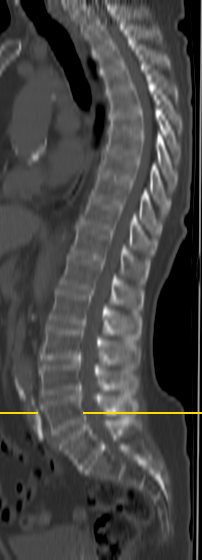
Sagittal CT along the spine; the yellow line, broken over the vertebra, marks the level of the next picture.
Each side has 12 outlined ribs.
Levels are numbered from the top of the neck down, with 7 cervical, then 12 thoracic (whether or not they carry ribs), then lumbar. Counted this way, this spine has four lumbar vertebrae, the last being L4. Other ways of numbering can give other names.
Level: L4.
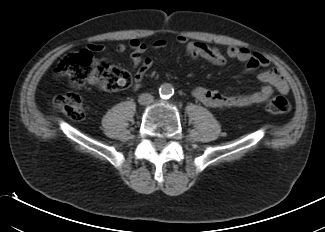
Transverse CT slice, soft-tissue window.
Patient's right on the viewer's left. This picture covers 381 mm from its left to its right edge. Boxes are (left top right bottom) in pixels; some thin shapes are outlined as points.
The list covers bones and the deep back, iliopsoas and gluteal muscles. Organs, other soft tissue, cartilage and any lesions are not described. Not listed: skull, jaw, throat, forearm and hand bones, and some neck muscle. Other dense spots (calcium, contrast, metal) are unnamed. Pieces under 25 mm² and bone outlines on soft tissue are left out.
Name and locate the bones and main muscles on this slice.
[{"structure": "L4 vertebra", "location": "(140 103 180 136) and outline 146,143 158,156 171,146 178,158 169,159 161,164 161,181 155,178 155,164 140,157"}, {"structure": "left ilium", "location": "outline 260,130 263,134 254,144 220,157 201,170 197,168 195,159 208,148 233,144"}, {"structure": "right ilium", "location": "outline 61,123 112,148 122,156 122,161 115,166 99,153 70,138 62,130"}, {"structure": "left deep back muscles", "location": "(166 161 194 193)"}, {"structure": "right deep back muscles", "location": "(123 154 153 191)"}, {"structure": "right gluteus medius", "location": "(74 146 102 160)"}, {"structure": "left psoas", "location": "(186 105 217 140)"}, {"structure": "right psoas", "location": "(103 102 135 139)"}]